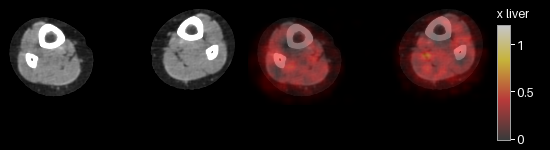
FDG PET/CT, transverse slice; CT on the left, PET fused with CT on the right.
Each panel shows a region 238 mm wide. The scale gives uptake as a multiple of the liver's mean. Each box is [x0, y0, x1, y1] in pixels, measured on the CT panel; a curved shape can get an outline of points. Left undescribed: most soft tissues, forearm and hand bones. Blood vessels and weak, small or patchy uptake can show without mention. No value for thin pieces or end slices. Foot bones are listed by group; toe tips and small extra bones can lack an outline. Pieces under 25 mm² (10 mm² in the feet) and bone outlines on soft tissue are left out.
The slice passes through the lower legs.
| Structure | Location | Uptake |
|---|---|---|
| left fibula | [206, 45, 217, 59] | - |
| right fibula | [26, 53, 37, 67] | - |
| left tibia | [177, 16, 203, 40] | about 0.1 x liver |
| right tibia | [38, 24, 64, 48] | about 0.1 x liver |